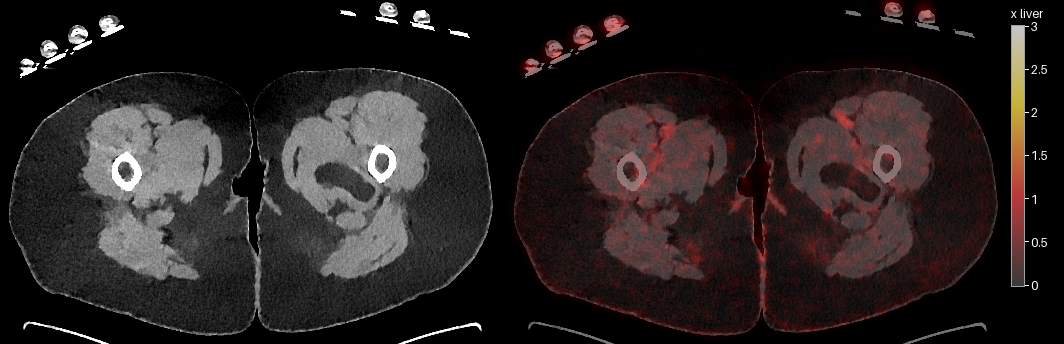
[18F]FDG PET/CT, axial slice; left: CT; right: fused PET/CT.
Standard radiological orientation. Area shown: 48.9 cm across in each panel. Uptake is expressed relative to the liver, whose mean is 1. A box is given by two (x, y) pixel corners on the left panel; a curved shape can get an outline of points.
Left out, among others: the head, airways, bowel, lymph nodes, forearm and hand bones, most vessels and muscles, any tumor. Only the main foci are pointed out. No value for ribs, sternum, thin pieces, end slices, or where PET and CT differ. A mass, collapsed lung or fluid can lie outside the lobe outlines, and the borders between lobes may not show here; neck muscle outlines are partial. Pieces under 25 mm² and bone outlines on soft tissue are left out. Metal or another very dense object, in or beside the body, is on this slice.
Upper thighs.
Left gluteus maximus (333, 203)-(402, 272): about 0.2 x liver. The right gluteus maximus is at (107, 212)-(181, 272), about 0.2 x liver. Left femur (368, 143)-(396, 182): about 0.2 x liver. Right femur, (111, 151)-(141, 190), about 0.3 x liver.